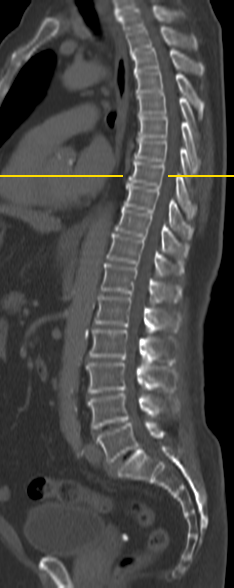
The yellow line on this side view shows where the following axial slice lies.
The line runs through the body of T8.
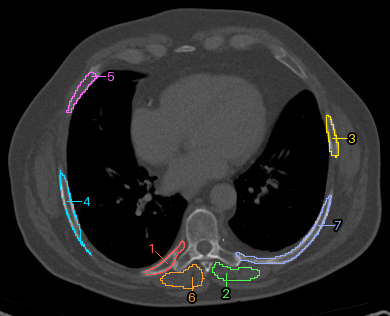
Axial CT, bone window.
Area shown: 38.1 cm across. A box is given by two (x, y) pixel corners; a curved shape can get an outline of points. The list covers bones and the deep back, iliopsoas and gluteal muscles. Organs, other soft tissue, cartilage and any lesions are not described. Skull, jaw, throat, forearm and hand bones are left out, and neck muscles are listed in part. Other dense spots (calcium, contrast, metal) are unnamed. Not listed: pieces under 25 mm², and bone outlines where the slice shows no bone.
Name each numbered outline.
1: right 8th rib
2: left deep back muscles
3: left 7th rib
4: right 7th rib
5: right 6th rib
6: right deep back muscles
7: left 8th rib
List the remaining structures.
Part of T7: (200, 261)-(211, 271)
T8 vertebra: (174, 209)-(239, 271)
Left 6th rib: (275, 52)-(307, 80)
Sternum: (179, 46)-(192, 51)